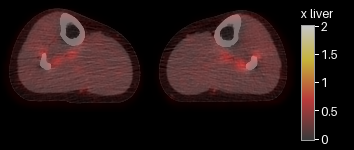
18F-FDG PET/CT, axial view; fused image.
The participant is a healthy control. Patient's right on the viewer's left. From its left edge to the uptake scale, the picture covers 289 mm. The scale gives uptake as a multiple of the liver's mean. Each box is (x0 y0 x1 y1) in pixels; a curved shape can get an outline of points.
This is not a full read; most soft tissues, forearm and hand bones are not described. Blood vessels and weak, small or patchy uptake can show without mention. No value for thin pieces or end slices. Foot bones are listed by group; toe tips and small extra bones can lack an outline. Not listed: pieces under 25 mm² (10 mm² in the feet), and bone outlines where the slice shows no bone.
The slice passes through the lower legs.
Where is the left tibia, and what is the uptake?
At (214 14 241 47); mean uptake 0.1 times the liver's.
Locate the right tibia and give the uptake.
At (60 13 84 45); mean uptake 0.1 times the liver's.
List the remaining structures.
Right fibula: (40 54 50 69)
Left fibula: (246 56 257 69)